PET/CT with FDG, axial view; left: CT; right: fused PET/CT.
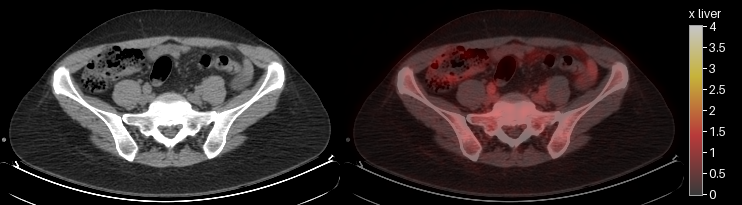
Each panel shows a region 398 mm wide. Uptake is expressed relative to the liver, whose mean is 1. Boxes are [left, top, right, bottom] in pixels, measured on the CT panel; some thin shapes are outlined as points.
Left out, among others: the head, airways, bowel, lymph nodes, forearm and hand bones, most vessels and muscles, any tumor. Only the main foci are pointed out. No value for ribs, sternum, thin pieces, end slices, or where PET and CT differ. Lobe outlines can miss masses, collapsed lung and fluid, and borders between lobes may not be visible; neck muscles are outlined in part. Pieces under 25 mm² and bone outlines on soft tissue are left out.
Pelvic level.
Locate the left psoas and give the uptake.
At [199, 77, 224, 104]; mean uptake 0.3 times the liver's.
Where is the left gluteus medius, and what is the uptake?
Outline 271,91 278,92 274,107 241,134 231,137 230,130 238,118; mean uptake 0.3 times the liver's.
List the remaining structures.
Left gluteus maximus: [230, 139, 241, 146]
Right psoas: [113, 81, 141, 107]; mean uptake 0.3 times the liver's
Right deep back muscles: [138, 142, 165, 165]; mean uptake 0.3 times the liver's
Left iliac vein: [187, 93, 200, 103]
Left iliacus: outline 261,80 258,89 245,101 228,109 222,108 234,97 252,88
Right iliac vein: [141, 93, 150, 102]
Right gluteus maximus: [92, 138, 113, 152]
Right ilium: outline 59,68 67,71 73,88 84,101 120,118 137,147 131,160 119,153 110,129 101,118 74,99 55,91 54,74; mean uptake 0.7 times the liver's
Right iliac artery: [143, 84, 151, 92]
Sacrum: [122, 101, 216, 146]; mean uptake 0.8 times the liver's
Right gluteus medius: outline 60,96 70,99 96,117 109,130 112,139 103,138 69,115 58,101; mean uptake 0.3 times the liver's
Right iliacus: outline 82,95 100,100 112,107 114,111 107,111 94,106 86,101
Left iliac artery: [195, 86, 198, 93]
Left deep back muscles: [174, 142, 201, 165]; mean uptake 0.3 times the liver's
Left ilium: outline 272,63 282,68 281,86 266,93 241,112 230,124 219,152 208,157 203,147 218,114 239,107 251,99 264,83 268,67; mean uptake 0.7 times the liver's